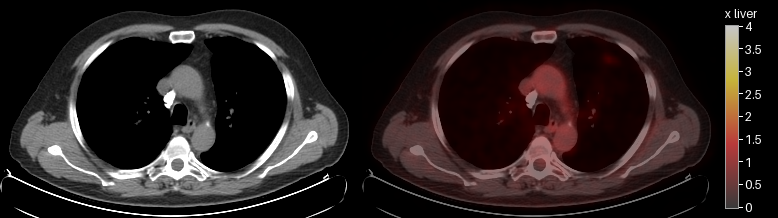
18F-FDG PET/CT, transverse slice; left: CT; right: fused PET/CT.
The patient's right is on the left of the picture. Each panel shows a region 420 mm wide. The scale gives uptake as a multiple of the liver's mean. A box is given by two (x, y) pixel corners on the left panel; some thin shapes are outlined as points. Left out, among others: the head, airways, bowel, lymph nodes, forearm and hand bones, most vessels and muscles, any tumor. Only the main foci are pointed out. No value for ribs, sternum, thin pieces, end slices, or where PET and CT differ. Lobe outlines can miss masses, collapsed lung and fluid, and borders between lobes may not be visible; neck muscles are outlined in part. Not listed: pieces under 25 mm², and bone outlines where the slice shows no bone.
Chest.
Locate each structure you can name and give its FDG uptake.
The left lower lobe is at (201, 147)-(257, 170), mean uptake 0.2 times the liver's. Right lower lobe: outline (159, 150) (147, 164) (136, 168) (122, 168) (128, 161). The left upper lobe is at (205, 37)-(285, 154), mean uptake 0.2 times the liver's. Right upper lobe, (77, 38)-(191, 167), mean uptake 0.2 times the liver's. Aorta (172, 65)-(202, 97) and (191, 125)-(214, 151): mean uptake 0.8 times the liver's. Left deep back muscles (181, 176)-(206, 191): mean uptake 0.3 times the liver's. Right deep back muscles, (147, 176)-(172, 190), mean uptake 0.3 times the liver's. The left scapula is at outline (312, 131) (316, 133) (316, 138) (313, 141) (305, 143) (292, 156) (269, 169) (263, 176) (260, 176) (268, 167) (279, 163) (291, 155). Right scapula: outline (52, 146) (58, 146) (72, 165) (92, 172) (104, 181) (112, 183) (105, 185) (97, 176) (75, 168) (61, 155) (52, 154) (48, 150). Sternum: (169, 31)-(194, 43). The vertebrae (parts of two levels) are at (172, 137)-(188, 150) and outline (171, 142) (187, 151) (188, 164) (203, 175) (203, 180) (190, 174) (177, 179) (167, 174) (161, 174) (154, 179) (149, 177) (154, 169) (166, 165) (165, 151). The right ribs are at (83, 42)-(109, 69) and outline (71, 104) (74, 108) (84, 147) (78, 140) (72, 127) (70, 114) and (157, 154)-(162, 161) and (148, 165)-(152, 171) and (110, 167)-(145, 178). Left ribs at (257, 43)-(275, 59) and (283, 73)-(293, 99) and outline (283, 126) (286, 127) (284, 132) (268, 157) (250, 172) (237, 177) (254, 166) and (190, 155)-(211, 175) and (214, 172)-(220, 177).